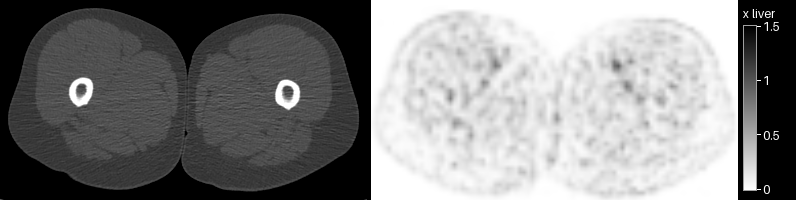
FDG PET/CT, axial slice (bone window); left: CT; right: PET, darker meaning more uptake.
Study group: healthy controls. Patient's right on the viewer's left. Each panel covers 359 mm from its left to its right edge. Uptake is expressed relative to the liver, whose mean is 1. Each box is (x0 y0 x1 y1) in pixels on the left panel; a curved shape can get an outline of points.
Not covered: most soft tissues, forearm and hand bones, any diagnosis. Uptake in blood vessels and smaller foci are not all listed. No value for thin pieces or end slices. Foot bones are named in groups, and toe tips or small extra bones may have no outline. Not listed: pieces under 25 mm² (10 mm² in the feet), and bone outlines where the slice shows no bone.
The slice passes through the thighs.
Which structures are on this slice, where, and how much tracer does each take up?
The left gluteus maximus is at (266 126 305 160), mean uptake 0.2 times the liver's. Left femur, (274 78 300 110), mean uptake 0.3 times the liver's. Right femur, (68 76 93 107), mean uptake 0.3 times the liver's.